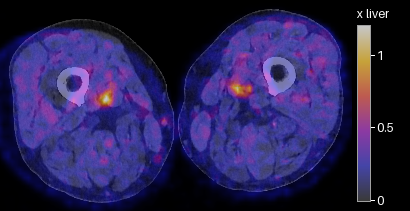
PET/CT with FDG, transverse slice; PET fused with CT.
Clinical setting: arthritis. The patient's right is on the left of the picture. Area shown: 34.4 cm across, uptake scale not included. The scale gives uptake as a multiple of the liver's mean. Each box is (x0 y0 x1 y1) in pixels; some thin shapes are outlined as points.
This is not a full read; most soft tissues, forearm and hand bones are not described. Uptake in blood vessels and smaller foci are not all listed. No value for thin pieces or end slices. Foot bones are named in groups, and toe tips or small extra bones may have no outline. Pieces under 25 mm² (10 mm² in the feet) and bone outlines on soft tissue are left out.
Thigh level.
Left femur (263 55 296 95): about 0.1 x liver. Right femur, (56 65 89 104), about 0.3 x liver.